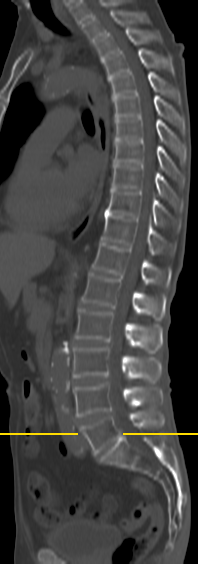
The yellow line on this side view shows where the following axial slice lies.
The slice is at L5.
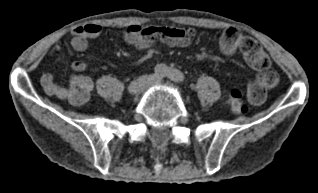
CT, axial slice, soft-tissue window.
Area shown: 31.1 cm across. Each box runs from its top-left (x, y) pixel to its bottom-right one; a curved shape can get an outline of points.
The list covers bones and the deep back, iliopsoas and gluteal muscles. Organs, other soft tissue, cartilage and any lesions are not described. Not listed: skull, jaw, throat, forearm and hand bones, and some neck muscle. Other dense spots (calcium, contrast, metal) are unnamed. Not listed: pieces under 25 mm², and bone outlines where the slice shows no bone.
Labeled structures:
- L5: (136, 85) to (186, 124) and (175, 136) to (183, 143) and (136, 134) to (141, 140)
- Left iliac bone: outline (295, 81) (304, 82) (303, 101) (290, 104) (266, 120) (233, 133) (221, 153) (218, 169) (207, 174) (205, 156) (219, 125) (222, 122) (249, 124) (268, 114) (278, 106)
- Right iliac bone: outline (16, 67) (24, 68) (32, 89) (51, 107) (73, 119) (98, 119) (101, 130) (109, 139) (106, 144) (111, 160) (107, 174) (102, 174) (95, 166) (92, 145) (77, 126) (13, 87) (11, 73)
- Sacrum: (99, 118) to (143, 138) and (195, 122) to (220, 140) and (176, 128) to (189, 137)
- Left paraspinal muscles: (165, 150) to (200, 180)
- Right paraspinal muscles: (115, 145) to (152, 178)
- Left gluteus medius: outline (287, 107) (294, 107) (294, 110) (286, 120) (244, 146) (234, 157) (225, 158) (228, 145) (239, 133) (263, 124)
- Right gluteus medius: outline (24, 99) (77, 130) (89, 144) (91, 157) (84, 157) (57, 132) (41, 123) (24, 106)
- Left psoas muscle: (195, 76) to (218, 104)
- Left iliacus muscle: (228, 111) to (263, 123)
- Right psoas muscle: (96, 76) to (123, 100)
- Right iliacus muscle: (67, 111) to (80, 115)